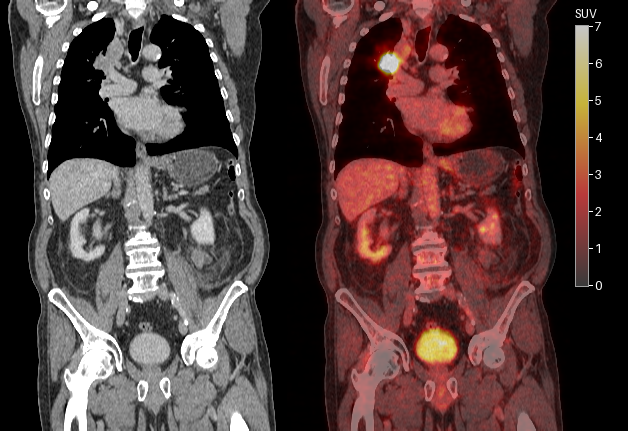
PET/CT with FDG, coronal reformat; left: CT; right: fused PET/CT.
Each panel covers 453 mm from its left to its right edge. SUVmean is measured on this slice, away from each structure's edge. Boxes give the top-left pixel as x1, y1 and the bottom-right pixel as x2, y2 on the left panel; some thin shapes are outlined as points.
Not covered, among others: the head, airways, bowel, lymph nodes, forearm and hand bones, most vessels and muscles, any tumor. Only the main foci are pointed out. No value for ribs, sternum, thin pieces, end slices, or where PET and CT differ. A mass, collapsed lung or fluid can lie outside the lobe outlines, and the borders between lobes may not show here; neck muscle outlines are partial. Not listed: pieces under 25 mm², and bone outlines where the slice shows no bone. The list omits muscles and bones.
The plane lies in the middle of the trunk.
[{"structure": "left adrenal", "location": "x1=162 y1=186 x2=176 y2=200"}, {"structure": "right adrenal", "location": "x1=106 y1=186 x2=120 y2=198"}, {"structure": "bladder", "location": "x1=142 y1=337 x2=169 y2=364 and x1=139 y1=349 x2=144 y2=353 and x1=135 y1=358 x2=140 y2=361", "uptake": "SUV up to 6.6 here"}, {"structure": "left kidney", "location": "x1=191 y1=208 x2=213 y2=243", "uptake": "mean SUV 2.5"}, {"structure": "right kidney", "location": "x1=70 y1=208 x2=105 y2=259", "uptake": "mean SUV 3.2"}, {"structure": "liver", "location": "x1=49 y1=159 x2=117 y2=220", "uptake": "mean SUV 2.5"}, {"structure": "lower lobe of the left lung", "location": "x1=146 y1=99 x2=237 y2=156", "uptake": "mean SUV 0.3"}, {"structure": "lower lobe of the right lung", "location": "x1=47 y1=92 x2=134 y2=177", "uptake": "mean SUV 0.4"}, {"structure": "middle lobe of the right lung", "location": "outline 87,90 97,90 97,95 100,97 100,100 105,103 106,106 101,106 96,102 94,98 87,95 86,93 83,93"}, {"structure": "upper lobe of the left lung", "location": "x1=151 y1=15 x2=221 y2=108", "uptake": "mean SUV 0.5"}, {"structure": "upper lobe of the right lung", "location": "x1=59 y1=19 x2=114 y2=93", "uptake": "mean SUV 0.6"}, {"structure": "pancreas", "location": "x1=193 y1=187 x2=208 y2=194"}, {"structure": "stomach with its contents", "location": "x1=149 y1=150 x2=217 y2=185", "uptake": "mean SUV 1.2"}, {"structure": "heart muscle", "location": "x1=154 y1=105 x2=183 y2=140", "uptake": "mean SUV 2.8"}, {"structure": "left atrium", "location": "x1=116 y1=94 x2=161 y2=130", "uptake": "mean SUV 2.0"}, {"structure": "left ventricle", "location": "x1=157 y1=111 x2=167 y2=128"}, {"structure": "aorta", "location": "x1=135 y1=165 x2=153 y2=220 and x1=142 y1=45 x2=159 y2=59", "uptake": "mean SUV 2.5"}, {"structure": "left iliac artery", "location": "outline 170,290 175,292 176,297 178,298 178,304 180,305 180,310 187,319 187,323 185,323 179,314 177,307 172,303 169,295"}, {"structure": "left iliac vein", "location": "x1=156 y1=283 x2=167 y2=299 and x1=179 y1=320 x2=187 y2=334", "uptake": "mean SUV 1.8"}, {"structure": "right iliac vein", "location": "x1=116 y1=285 x2=126 y2=325", "uptake": "mean SUV 1.8"}, {"structure": "IVC", "location": "x1=113 y1=171 x2=119 y2=185"}, {"structure": "portal or splenic vein", "location": "x1=177 y1=191 x2=187 y2=194"}, {"structure": "pulmonary artery", "location": "x1=102 y1=75 x2=135 y2=95 and x1=143 y1=67 x2=158 y2=81", "uptake": "mean SUV 1.8"}]
Increased uptake in or close to the bladder lies at x1=131 y1=328 x2=168 y2=361; SUV up to 6.7 here. On PET there is increased uptake at x1=76 y1=230 x2=78 y2=235, x1=77 y1=242 x2=79 y2=246 and x1=82 y1=251 x2=95 y2=256, in or next to the right kidney (highest among them: SUV up to 4.6 here).
A focus of increased uptake lies in the chest, right of the midline, next to the upper lobe of the right lung, at x1=90 y1=51 x2=115 y2=74; peak above the display maximum of SUV 7. Focal uptake in the chest, right of the midline, at x1=118 y1=47 x2=122 y2=50: SUV up to 3.6 here.